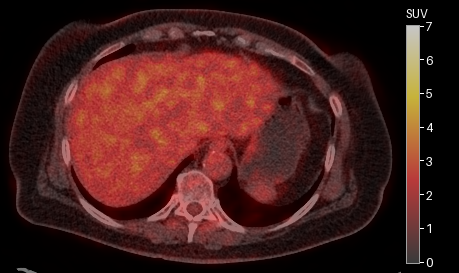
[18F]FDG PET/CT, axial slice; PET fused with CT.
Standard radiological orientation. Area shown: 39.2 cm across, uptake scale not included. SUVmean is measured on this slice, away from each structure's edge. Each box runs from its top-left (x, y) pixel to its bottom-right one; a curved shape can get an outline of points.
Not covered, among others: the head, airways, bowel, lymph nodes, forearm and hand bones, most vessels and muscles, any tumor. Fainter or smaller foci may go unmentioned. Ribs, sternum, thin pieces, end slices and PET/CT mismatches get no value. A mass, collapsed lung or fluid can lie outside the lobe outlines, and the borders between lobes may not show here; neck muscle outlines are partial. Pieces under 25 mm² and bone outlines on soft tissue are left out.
Level of the lung bases and upper abdomen.
Anatomy and uptake:
Liver: (67, 52) to (279, 205); mean SUV 2.6
Lower lobe of the left lung: outline (234, 169) (239, 187) (257, 202) (269, 206) (296, 202) (320, 179) (307, 201) (280, 221) (244, 225) (238, 224) (223, 210) (218, 196) (218, 191) (231, 180); mean SUV 0.7, well below the liver
Lower lobe of the right lung: outline (191, 155) (174, 177) (170, 199) (159, 210) (145, 216) (120, 219) (104, 213) (87, 201) (74, 176) (86, 193) (101, 205) (125, 208) (150, 197)
Middle lobe of the right lung: (98, 45) to (134, 64)
Spleen: (247, 181) to (276, 201)
Stomach with its contents: (241, 92) to (308, 184); mean SUV 0.7, well below the liver
Aorta: (203, 151) to (231, 179); mean SUV 2.0, below the liver
IVC: (180, 137) to (197, 151)
Left paraspinal muscles: (195, 225) to (237, 247); mean SUV 1.1
Right paraspinal muscles: (147, 220) to (186, 241); mean SUV 1.1
Vertebrae (parts of two levels): (175, 171) to (214, 219) and (187, 223) to (196, 239); mean SUV 1.6
Right ribs: (95, 43) to (122, 60) and (64, 83) to (76, 104) and (63, 140) to (69, 165) and (149, 195) to (177, 219) and (81, 200) to (123, 227)
Left ribs: (292, 57) to (314, 74) and (331, 97) to (340, 117) and (324, 146) to (333, 171) and (269, 195) to (317, 230) and outline (215, 200) (218, 201) (223, 212) (243, 230) (237, 231) (223, 226) (212, 209)